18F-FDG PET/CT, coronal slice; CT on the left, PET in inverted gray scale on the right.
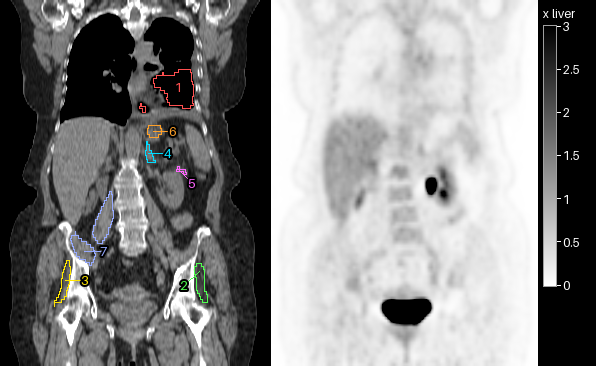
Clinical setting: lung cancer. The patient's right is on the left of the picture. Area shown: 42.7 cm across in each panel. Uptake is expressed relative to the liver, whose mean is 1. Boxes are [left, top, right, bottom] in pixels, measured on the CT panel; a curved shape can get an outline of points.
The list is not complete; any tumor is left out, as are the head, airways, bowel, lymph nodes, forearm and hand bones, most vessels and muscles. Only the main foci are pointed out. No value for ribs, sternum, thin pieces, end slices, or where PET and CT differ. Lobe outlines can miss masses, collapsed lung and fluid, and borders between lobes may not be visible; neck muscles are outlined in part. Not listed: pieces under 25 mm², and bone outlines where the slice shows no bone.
The plane lies in the middle of the trunk.
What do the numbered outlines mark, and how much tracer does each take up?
1: left lower lobe, mean uptake 0.3 times the liver's
2: left gluteus minimus
3: right gluteus minimus
4: left adrenal gland
5: pancreas
6: stomach
7: right iliopsoas, mean uptake 0.4 times the liver's
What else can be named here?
Right adrenal gland: [112, 128, 117, 143]
Urinary bladder: [110, 294, 156, 321]; peak above 3 times the liver's mean, the top of the scale
Left kidney: [158, 172, 183, 209]; mean uptake 1.6 times the liver's
Liver: [52, 116, 111, 224]; here 1.1 times the whole liver's mean
Right lower lobe: [60, 53, 131, 124]; mean uptake 0.3 times the liver's
Left upper lobe: [145, 19, 193, 74]; mean uptake 0.3 times the liver's
Right upper lobe: [72, 16, 132, 52]; mean uptake 0.2 times the liver's
Spleen: [184, 125, 210, 171]; mean uptake 0.7 times the liver's
Left atrium: [128, 81, 143, 93]
Aorta: [125, 128, 139, 159] and [135, 41, 152, 62]; mean uptake 0.8 times the liver's
Left iliac vein: outline 147,235 152,235 162,250 167,263 166,268 161,265 156,253 153,252 153,247
Portal and splenic vein: [176, 141, 183, 143]
Pulmonary artery: [148, 56, 157, 62]
Left gluteus medius: [202, 238, 227, 302]; mean uptake 0.3 times the liver's
Right gluteus medius: [36, 228, 63, 312]; mean uptake 0.4 times the liver's
Left iliopsoas: outline 144,191 147,191 150,199 155,203 156,209 159,210 174,250 181,250 182,247 186,247 191,238 195,241 195,249 192,256 189,256 187,262 184,265 179,265 178,268 172,268 167,253 159,246 156,238 153,237 and [192, 335, 196, 343]; mean uptake 0.3 times the liver's
Left ilium and acetabulum: outline 199,228 209,228 210,234 204,238 193,263 194,299 189,299 188,296 180,296 179,299 172,303 173,315 164,318 164,307 172,290 175,272 180,266 185,266 194,256 197,249 197,231; mean uptake 0.5 times the liver's
Left inferior pubic (ischiopubic) ramus: [146, 328, 153, 340]
Right ilium and acetabulum: outline 61,222 68,222 70,225 69,240 72,249 75,256 86,263 88,269 87,284 96,307 95,318 89,312 85,299 82,299 81,296 67,296 73,268 73,257 70,256 67,249 65,235 60,230 59,225; mean uptake 0.7 times the liver's
Right inferior pubic (ischiopubic) ramus and ischium: [107, 325, 113, 337]
Left clavicle: [186, 0, 197, 5]
Right clavicle: [65, 0, 83, 8]
Left femur: outline 178,294 190,294 191,297 194,297 198,307 202,307 203,310 211,310 210,318 201,328 200,346 204,365 200,365 200,350 194,337 194,332 191,331 188,322 181,315 173,315 171,303; mean uptake 0.2 times the liver's
Right femur: [58, 294, 89, 346] and [65, 357, 70, 365]; mean uptake 0.5 times the liver's
Left humerus: [206, 0, 229, 21]; mean uptake 0.1 times the liver's
Right humerus: [42, 0, 64, 24]; mean uptake 0.2 times the liver's
Left scapula: [206, 13, 217, 24] and [192, 3, 199, 12]
Right scapula: [53, 9, 68, 30] and [70, 6, 81, 18]
Vertebrae (parts of 8 levels): [128, 0, 139, 2] and [122, 3, 132, 12] and [136, 3, 146, 12] and [117, 9, 149, 24] and [128, 25, 143, 37] and [116, 163, 140, 180] and [115, 185, 142, 202] and [117, 203, 146, 224] and [119, 225, 146, 246]; mean uptake 0.9 times the liver's
Right ribs: [109, 9, 117, 15] and [87, 13, 102, 21] and [124, 22, 126, 27] and [74, 28, 78, 37] and [67, 44, 71, 52] and [65, 59, 67, 68] and [62, 75, 66, 80] and [62, 88, 66, 93] and [55, 122, 58, 130] and [51, 144, 53, 152]
Left ribs: [152, 9, 160, 12] and [177, 13, 188, 21] and [191, 25, 195, 33] and [197, 41, 201, 46] and [197, 53, 201, 62] and [198, 69, 201, 77] and [196, 84, 199, 93] and [195, 100, 199, 112] and [202, 125, 206, 134] and [209, 150, 212, 155]
Increased uptake in or close to the left kidney lies at [155, 178, 166, 193], [169, 188, 177, 199] and [170, 172, 174, 177]; highest among them: peak above 3 times the liver's mean, the top of the scale.